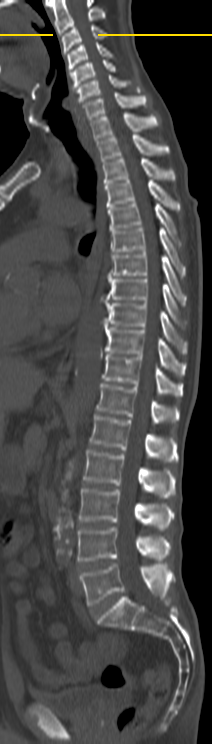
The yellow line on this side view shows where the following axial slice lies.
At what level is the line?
Level: C3.
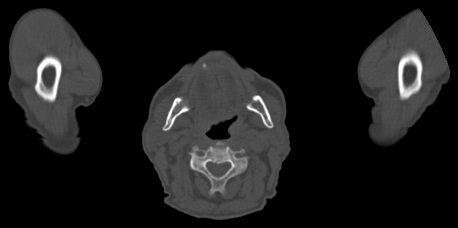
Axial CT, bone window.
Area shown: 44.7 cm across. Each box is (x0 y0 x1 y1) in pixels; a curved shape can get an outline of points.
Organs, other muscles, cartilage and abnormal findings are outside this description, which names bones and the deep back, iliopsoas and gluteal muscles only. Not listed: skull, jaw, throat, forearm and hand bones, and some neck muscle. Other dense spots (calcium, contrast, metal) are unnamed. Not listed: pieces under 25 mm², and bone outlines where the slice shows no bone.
Anatomy:
C3 vertebra: (190 147 248 193)
Left humerus: (397 50 422 101)
Right humerus: (35 55 61 103)